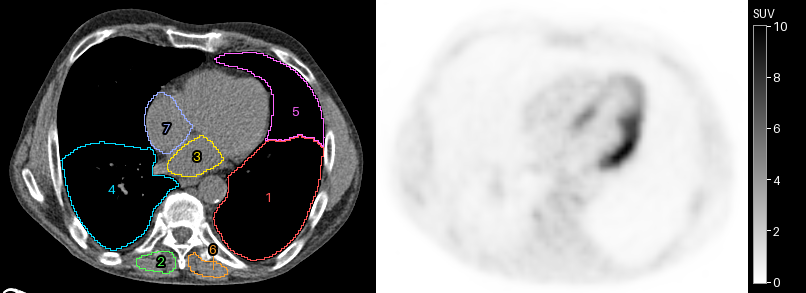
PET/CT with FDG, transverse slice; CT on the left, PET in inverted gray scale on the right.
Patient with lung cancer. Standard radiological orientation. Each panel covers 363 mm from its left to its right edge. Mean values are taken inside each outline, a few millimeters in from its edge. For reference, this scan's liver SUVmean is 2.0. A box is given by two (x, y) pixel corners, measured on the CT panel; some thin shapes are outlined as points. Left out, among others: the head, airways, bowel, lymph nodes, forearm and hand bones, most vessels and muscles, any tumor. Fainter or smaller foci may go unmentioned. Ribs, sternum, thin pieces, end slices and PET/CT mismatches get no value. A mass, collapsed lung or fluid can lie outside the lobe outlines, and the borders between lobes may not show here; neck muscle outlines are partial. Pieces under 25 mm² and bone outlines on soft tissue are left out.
Chest.
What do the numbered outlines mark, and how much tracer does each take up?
1: lower lobe of the left lung, mean SUV 0.4, well below the liver
2: right paraspinal muscles, mean SUV 1.1
3: left atrium, mean SUV 1.4, below the liver
4: lower lobe of the right lung, mean SUV 0.6, well below the liver
5: upper lobe of the left lung, mean SUV 0.4, well below the liver
6: left paraspinal muscles, mean SUV 1.0
7: right atrium, mean SUV 1.3, below the liver
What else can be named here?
Middle lobe of the right lung: (57, 38)-(204, 157); mean SUV 0.4, well below the liver
Heart muscle: outline (244, 77) (258, 77) (267, 84) (272, 94) (272, 116) (260, 146) (246, 159) (227, 163) (225, 158) (243, 149) (261, 126) (264, 117) (261, 89) (255, 83) (245, 83) (236, 89) (220, 116) (205, 120) (198, 126) (196, 123) (227, 87); mean SUV 5.1, well above the liver
Left ventricle: (197, 84)-(263, 157); mean SUV 2.6, above the liver
Right ventricle: (173, 67)-(240, 123); mean SUV 1.4, below the liver
Aorta: (197, 175)-(227, 203); mean SUV 1.2, below the liver
Right scapula: (23, 170)-(41, 199)
Sternum: (168, 30)-(211, 49)
Vertebrae (parts of three levels): outline (179, 194) (190, 195) (201, 204) (201, 211) (203, 212) (201, 214) (203, 215) (203, 219) (200, 221) (200, 225) (198, 226) (198, 233) (196, 234) (196, 237) (200, 240) (201, 243) (188, 242) (188, 240) (193, 236) (193, 229) (190, 226) (181, 225) (180, 223) (178, 225) (169, 226) (170, 234) (175, 240) (173, 242) (170, 240) (165, 240) (165, 237) (168, 234) (168, 226) (170, 224) (176, 224) (179, 221) (187, 220) (188, 218) (193, 217) (190, 209) (194, 209) (193, 203) (184, 197) (181, 197) (180, 199) (170, 199) (170, 197) (173, 195) and (164, 241)-(195, 259) and (202, 251)-(209, 260) and (179, 260)-(184, 268)
Right ribs: (70, 40)-(93, 62) and (48, 130)-(63, 205) and (71, 220)-(87, 248) and outline (157, 221) (160, 221) (164, 227) (162, 237) (150, 251) (134, 252) (150, 236) and (102, 254)-(119, 263)
Left ribs: outline (277, 50) (286, 53) (288, 60) (297, 60) (303, 64) (312, 74) (312, 82) (308, 82) (297, 69) (277, 56) and (324, 132)-(333, 171) and (310, 194)-(326, 228) and outline (205, 225) (214, 238) (236, 260) (243, 263) (243, 266) (229, 265) (214, 256) (201, 236) and (270, 243)-(301, 270)